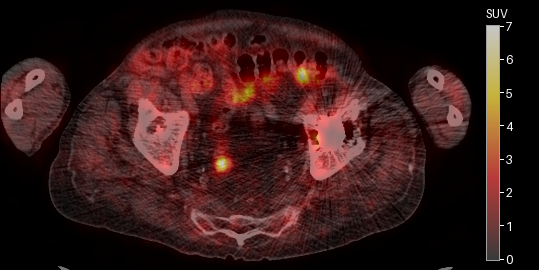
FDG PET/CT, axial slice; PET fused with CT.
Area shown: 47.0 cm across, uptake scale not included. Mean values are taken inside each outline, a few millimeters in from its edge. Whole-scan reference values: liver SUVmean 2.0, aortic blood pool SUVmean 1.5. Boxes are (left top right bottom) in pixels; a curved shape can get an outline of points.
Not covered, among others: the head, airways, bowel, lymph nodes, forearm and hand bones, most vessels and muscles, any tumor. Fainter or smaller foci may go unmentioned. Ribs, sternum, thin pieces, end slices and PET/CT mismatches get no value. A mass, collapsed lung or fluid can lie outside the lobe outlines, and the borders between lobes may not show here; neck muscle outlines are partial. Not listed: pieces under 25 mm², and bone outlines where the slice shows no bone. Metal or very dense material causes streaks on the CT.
The slice passes through the pelvis.
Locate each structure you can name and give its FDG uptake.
Anatomy and uptake:
- Left external iliac or femoral artery: (303 99 311 111)
- Right external iliac or femoral artery: (180 87 190 102)
- Left external iliac vein: (294 115 300 122)
- Right external iliac or femoral vein: (186 97 197 112)
- Left paraspinal muscles: (255 241 263 245)
- Right paraspinal muscles: (215 238 230 245)
- Left gluteus maximus: (298 194 387 236); mean SUV 0.6
- Right gluteus maximus: (84 180 197 239); mean SUV 0.7
- Left gluteus medius: (331 141 404 193); mean SUV 0.9
- Right gluteus medius: (77 115 123 179); mean SUV 0.9
- Left gluteus minimus: outline 375,118 382,121 379,151 364,168 341,176 343,169 368,145; mean SUV 0.9
- Right gluteus minimus: outline 109,104 116,107 123,134 145,158 148,166 129,162 115,148 107,134 104,117; mean SUV 0.9
- Left iliopsoas muscle: (332 93 350 108)
- Right iliopsoas muscle: (126 78 179 111); mean SUV 1.4
- Left pelvic bone: (298 100 364 179); mean SUV 1.6
- Right iliac bone and acetabulum: (134 100 188 174); mean SUV 1.4
- Sacrum: (191 209 296 245); mean SUV 1.3
- Left femur: (322 122 341 137)
Further areas of uptake in the abdomen or pelvis: (297 68 307 82), (240 86 252 100) and (217 158 226 169); brightest of these: peak above the display maximum of SUV 7.